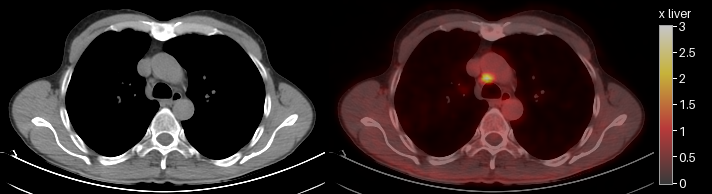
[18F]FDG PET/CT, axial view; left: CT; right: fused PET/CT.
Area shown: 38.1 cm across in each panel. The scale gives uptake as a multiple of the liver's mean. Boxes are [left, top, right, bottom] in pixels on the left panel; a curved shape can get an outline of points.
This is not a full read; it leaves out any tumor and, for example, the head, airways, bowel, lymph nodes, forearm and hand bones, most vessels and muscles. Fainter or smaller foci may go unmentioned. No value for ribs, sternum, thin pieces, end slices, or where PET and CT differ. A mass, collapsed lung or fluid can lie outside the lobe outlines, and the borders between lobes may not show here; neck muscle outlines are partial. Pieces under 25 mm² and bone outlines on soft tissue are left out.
The slice passes through the chest.
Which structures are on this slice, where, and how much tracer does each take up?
[{"structure": "left lower lobe", "location": "[183, 115, 257, 158]", "uptake": "mean uptake 0.2 times the liver's"}, {"structure": "right lower lobe", "location": "outline 156,110 140,139 122,153 98,153 83,139 114,132", "uptake": "mean uptake 0.2 times the liver's"}, {"structure": "left upper lobe", "location": "[165, 35, 264, 123]", "uptake": "mean uptake 0.2 times the liver's"}, {"structure": "right upper lobe", "location": "[66, 30, 157, 137]", "uptake": "mean uptake 0.2 times the liver's"}, {"structure": "aorta", "location": "[152, 53, 182, 81] and [173, 99, 193, 120]", "uptake": "mean uptake 0.7 times the liver's"}, {"structure": "left deep back muscles", "location": "[168, 153, 191, 172]", "uptake": "mean uptake 0.4 times the liver's"}, {"structure": "right deep back muscles", "location": "[136, 152, 159, 169]", "uptake": "mean uptake 0.3 times the liver's"}, {"structure": "left scapula", "location": "outline 292,115 296,116 294,122 290,125 280,127 265,150 241,162 245,156 260,151 267,144 274,131"}, {"structure": "right scapula", "location": "outline 37,117 51,125 58,141 63,147 72,153 86,156 89,163 64,150 56,141 54,133 49,127 39,126 33,122 32,120"}, {"structure": "sternum", "location": "[148, 22, 177, 40]"}, {"structure": "vertebrae (parts of two levels)", "location": "[137, 109, 191, 157] and [161, 157, 165, 168]", "uptake": "mean uptake 0.6 times the liver's"}, {"structure": "right ribs", "location": "[62, 71, 70, 92] and [61, 110, 68, 127] and [72, 136, 85, 151] and [101, 154, 125, 164]"}, {"structure": "left ribs", "location": "[251, 56, 266, 77] and [264, 97, 270, 115] and [251, 128, 262, 145] and [181, 131, 183, 139] and [212, 154, 238, 165]"}]
There is a focus of increased uptake in the chest, near the midline, next to the aorta (peak uptake 2.8 times the liver's mean), at [152, 75, 161, 83].